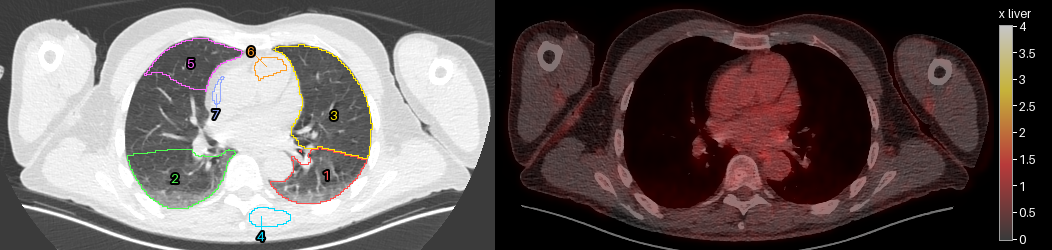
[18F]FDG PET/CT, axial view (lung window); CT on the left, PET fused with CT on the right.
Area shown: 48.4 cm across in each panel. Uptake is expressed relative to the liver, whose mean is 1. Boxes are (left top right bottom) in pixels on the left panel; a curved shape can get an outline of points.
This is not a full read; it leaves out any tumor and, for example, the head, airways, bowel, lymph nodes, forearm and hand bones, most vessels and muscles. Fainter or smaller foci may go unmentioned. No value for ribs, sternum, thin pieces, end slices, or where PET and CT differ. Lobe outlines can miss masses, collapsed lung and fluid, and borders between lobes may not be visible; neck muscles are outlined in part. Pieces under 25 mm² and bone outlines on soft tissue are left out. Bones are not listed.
The slice passes through the chest.
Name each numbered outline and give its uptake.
1: left lower lobe, mean uptake 0.3 times the liver's
2: right lower lobe, mean uptake 0.3 times the liver's
3: left upper lobe, mean uptake 0.2 times the liver's
4: left deep back muscles, mean uptake 0.4 times the liver's
5: right upper lobe, mean uptake 0.1 times the liver's
6: right ventricular outflow tract at its junction with the pulmonary artery, mean uptake 0.8 times the liver's
7: right atrium
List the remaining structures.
Right middle lobe: (126 73 208 154); mean uptake 0.2 times the liver's
Left atrium: (231 116 276 143); mean uptake 0.8 times the liver's
Aorta: (221 73 254 106) and (264 152 292 180); mean uptake 0.8 times the liver's
Pulmonary artery: (260 71 286 95); mean uptake 0.9 times the liver's
Right deep back muscles: (203 207 237 226); mean uptake 0.4 times the liver's